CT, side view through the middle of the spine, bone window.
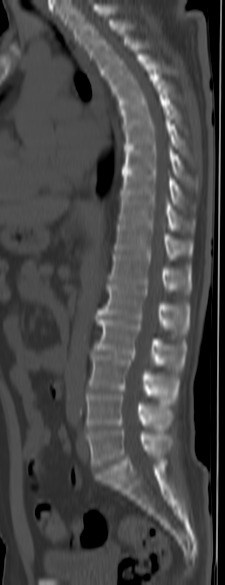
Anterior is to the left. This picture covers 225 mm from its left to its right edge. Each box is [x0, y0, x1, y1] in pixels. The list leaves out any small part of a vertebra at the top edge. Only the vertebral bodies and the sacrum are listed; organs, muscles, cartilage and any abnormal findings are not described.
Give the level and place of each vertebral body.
Vertebral bodies, top to bottom:
- C7: [55, 0, 75, 16] (cut by the top edge)
- T1: [69, 15, 88, 35]
- T2: [81, 33, 101, 50]
- T3: [96, 49, 115, 69]
- T4: [107, 64, 130, 86]
- T5: [116, 84, 142, 104]
- T6: [121, 104, 150, 124]
- T7: [125, 125, 155, 149]
- T8: [125, 150, 156, 169]
- T9: [123, 175, 155, 194]
- T10: [120, 200, 154, 224]
- T11: [116, 225, 150, 249]
- T12: [111, 255, 149, 284]
- L1: [104, 285, 145, 319]
- L2: [98, 320, 138, 354]
- L3: [91, 355, 129, 389]
- L4: [87, 395, 122, 424]
- L5: [89, 430, 123, 464]
- Sacrum and coccyx: [96, 455, 196, 569]